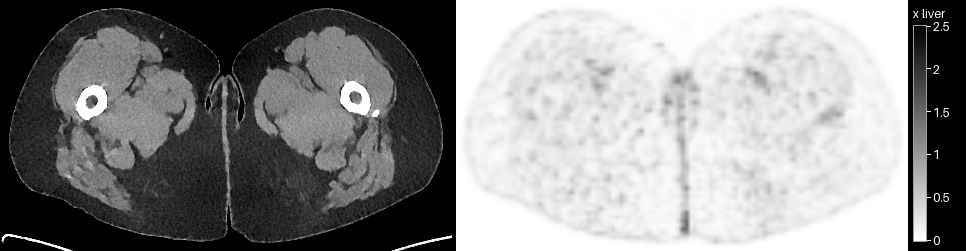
PET/CT with FDG, axial slice; CT on the left, PET in inverted gray scale on the right.
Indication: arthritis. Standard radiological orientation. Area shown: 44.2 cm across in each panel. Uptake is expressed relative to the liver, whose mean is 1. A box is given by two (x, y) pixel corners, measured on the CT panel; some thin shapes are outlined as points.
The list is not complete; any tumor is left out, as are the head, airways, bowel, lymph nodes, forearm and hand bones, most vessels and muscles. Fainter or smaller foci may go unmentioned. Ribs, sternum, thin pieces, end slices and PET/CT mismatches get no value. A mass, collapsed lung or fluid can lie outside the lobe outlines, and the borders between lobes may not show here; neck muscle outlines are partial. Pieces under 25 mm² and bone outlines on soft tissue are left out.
Level of the upper thighs, below the pelvic bones.
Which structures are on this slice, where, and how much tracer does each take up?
| Structure | Location | Uptake |
|---|---|---|
| left gluteus maximus | (340, 130)-(387, 200) | mean uptake 0.2 times the liver's |
| right gluteus maximus | (63, 134)-(125, 204) | mean uptake 0.3 times the liver's |
| left femur | (341, 79)-(370, 114) | mean uptake 0.3 times the liver's |
| right femur | (77, 84)-(106, 118) | mean uptake 0.2 times the liver's |